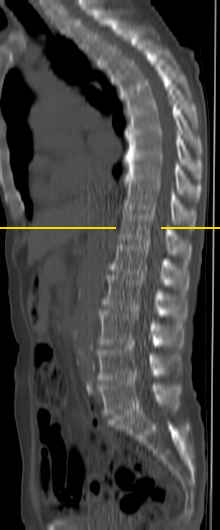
Sagittal CT along the spine; the yellow line, broken over the vertebra, marks the level of the next picture.
The line crosses the T12 vertebral body.
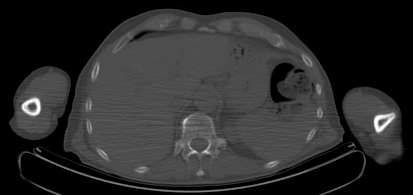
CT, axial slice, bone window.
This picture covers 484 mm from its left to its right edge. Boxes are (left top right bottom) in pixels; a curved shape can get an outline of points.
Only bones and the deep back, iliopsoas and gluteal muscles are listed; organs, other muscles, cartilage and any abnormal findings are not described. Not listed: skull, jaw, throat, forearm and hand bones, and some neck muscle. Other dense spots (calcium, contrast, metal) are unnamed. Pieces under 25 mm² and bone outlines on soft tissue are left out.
Anatomy:
Part of T11: (197 170 202 174)
T12 vertebra: (181 113 218 160)
Left 6th rib: (276 38 284 46)
Left 7th rib: (302 54 312 66)
Left 8th rib: (316 84 320 94)
Left 9th rib: (318 108 322 117)
Left 10th rib: (307 129 315 140)
Left 11th rib: (265 160 279 167)
Right 6th rib: (113 37 128 52)
Right 7th rib: (91 63 98 80)
Right 8th rib: (86 98 90 111)
Right 9th rib: (86 120 91 133)
Right 10th rib: (97 148 108 160)
Right 11th rib: (134 166 147 172)
Right 12th rib: (175 142 180 153)
Left humerus: (373 112 395 133)
Right humerus: (21 96 40 116)
Left deep back muscles: (204 156 253 176)
Right deep back muscles: (156 159 196 176)